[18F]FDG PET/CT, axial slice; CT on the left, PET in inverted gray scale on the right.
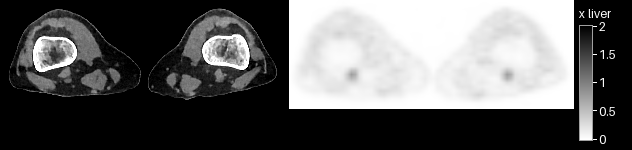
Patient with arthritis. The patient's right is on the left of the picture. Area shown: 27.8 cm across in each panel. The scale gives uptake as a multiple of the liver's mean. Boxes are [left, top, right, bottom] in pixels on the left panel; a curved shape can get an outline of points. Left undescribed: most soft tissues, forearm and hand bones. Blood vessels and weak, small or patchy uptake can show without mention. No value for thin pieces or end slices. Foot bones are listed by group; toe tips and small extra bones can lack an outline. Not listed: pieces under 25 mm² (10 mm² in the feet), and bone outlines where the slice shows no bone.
The slice passes through the thighs.
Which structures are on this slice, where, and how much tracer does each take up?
[{"structure": "left femur", "location": "[202, 33, 249, 69]", "uptake": "mean uptake 0.1 times the liver's"}, {"structure": "right femur", "location": "[33, 36, 77, 70]", "uptake": "mean uptake 0.1 times the liver's"}]